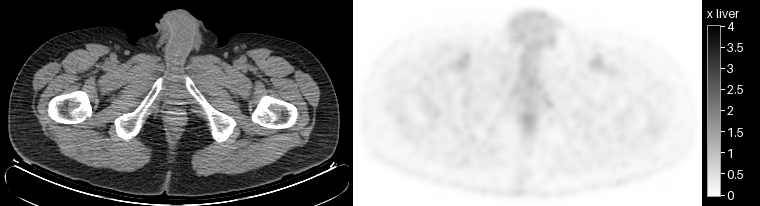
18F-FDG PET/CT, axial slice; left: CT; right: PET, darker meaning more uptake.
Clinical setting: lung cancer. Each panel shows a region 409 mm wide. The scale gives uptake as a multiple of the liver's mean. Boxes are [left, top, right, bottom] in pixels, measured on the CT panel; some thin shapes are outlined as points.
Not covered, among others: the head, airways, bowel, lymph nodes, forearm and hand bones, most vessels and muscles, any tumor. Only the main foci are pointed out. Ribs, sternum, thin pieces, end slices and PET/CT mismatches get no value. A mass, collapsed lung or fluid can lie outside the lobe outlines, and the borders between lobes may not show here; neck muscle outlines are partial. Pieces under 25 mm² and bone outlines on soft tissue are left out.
Pelvis.
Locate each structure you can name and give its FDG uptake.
On this slice:
Left gluteus maximus: [193, 135, 299, 175]; mean uptake 0.3 times the liver's
Right gluteus maximus: [49, 127, 149, 169]; mean uptake 0.3 times the liver's
Left iliopsoas: [255, 82, 265, 95]
Right iliopsoas: [84, 77, 95, 92]
Left inferior pubic (ischiopubic) ramus and ischium: outline 185,77 191,80 210,106 234,121 231,132 223,141 215,140 210,121 186,87; mean uptake 0.3 times the liver's
Right inferior pubic (ischiopubic) ramus and ischium: outline 160,78 161,88 142,115 137,133 127,140 121,138 116,131 115,120 133,112; mean uptake 0.3 times the liver's
Left femur: [253, 96, 297, 129]; mean uptake 0.3 times the liver's
Right femur: [47, 91, 90, 123]; mean uptake 0.4 times the liver's